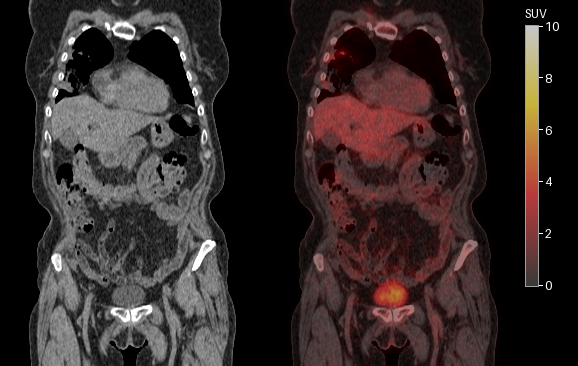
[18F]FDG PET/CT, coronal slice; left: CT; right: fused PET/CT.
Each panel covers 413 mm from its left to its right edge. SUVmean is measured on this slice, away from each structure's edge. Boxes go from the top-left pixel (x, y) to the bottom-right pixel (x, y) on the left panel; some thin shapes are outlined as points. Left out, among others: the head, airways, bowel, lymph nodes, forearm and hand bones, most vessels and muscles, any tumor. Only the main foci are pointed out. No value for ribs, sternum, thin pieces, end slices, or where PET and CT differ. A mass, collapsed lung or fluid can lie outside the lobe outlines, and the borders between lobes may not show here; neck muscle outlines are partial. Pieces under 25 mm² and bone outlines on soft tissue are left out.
The plane lies in the front part of the trunk.
| Structure | Location | Uptake |
|---|---|---|
| bladder | (112, 285) to (144, 307) | SUV up to 5.8 here |
| gallbladder | (59, 128) to (77, 149) | mean SUV 1.2 |
| liver | (51, 96) to (159, 153) | mean SUV 2.4 |
| lower lobe of the right lung | (64, 92) to (75, 95) and (56, 96) to (59, 100) | - |
| middle lobe of the right lung | (66, 64) to (101, 93) and (58, 90) to (65, 98) | mean SUV 0.6 |
| upper lobe of the left lung | (128, 30) to (192, 104) | mean SUV 0.3 |
| upper lobe of the right lung | (70, 28) to (112, 65) | mean SUV 0.6 |
| pancreas | (123, 148) to (138, 164) | - |
| stomach with its contents | (99, 135) to (145, 166) and (150, 120) to (173, 147) | mean SUV 1.5 |
| heart muscle | (139, 79) to (169, 112) | - |
| right atrium | (94, 71) to (108, 95) | mean SUV 1.1 |
| left ventricle | (147, 84) to (165, 108) | mean SUV 1.6 |
| right ventricle | (107, 64) to (150, 112) | mean SUV 1.3 |
| left external iliac or femoral artery | (163, 285) to (171, 297) | - |
| right external iliac or femoral artery | (83, 293) to (91, 318) | - |
| left femoral vein | (162, 295) to (171, 314) | - |
| left gluteus medius | (207, 267) to (217, 282) | - |
| left gluteus minimus | (200, 257) to (209, 281) | mean SUV 0.7 |
| left iliopsoas muscle | (174, 253) to (196, 314) | mean SUV 0.7 |
| right iliopsoas muscle | (62, 270) to (78, 309) | mean SUV 0.7 |
| left iliac bone | outline (205, 240) (212, 240) (214, 245) (209, 251) (204, 253) (199, 266) (193, 269) (197, 255) | mean SUV 1.3 |
| left pubis | (130, 306) to (151, 322) | mean SUV 1.7 |
| right pubis | (111, 308) to (129, 322) | mean SUV 1.7 |
| right iliac bone | (51, 253) to (61, 271) | mean SUV 1.1 |
| sternum | (112, 21) to (134, 38) | - |
| right ribs | (83, 26) to (89, 31) and (69, 38) to (74, 44) and (62, 53) to (66, 61) and (59, 73) to (63, 80) and (53, 88) to (57, 97) and (46, 107) to (50, 115) and (45, 131) to (50, 142) | - |
| left ribs | (155, 26) to (163, 31) and (172, 38) to (178, 42) and (180, 53) to (184, 61) and (186, 71) to (190, 80) and (193, 88) to (196, 97) and (197, 107) to (202, 115) and (201, 130) to (206, 144) | - |